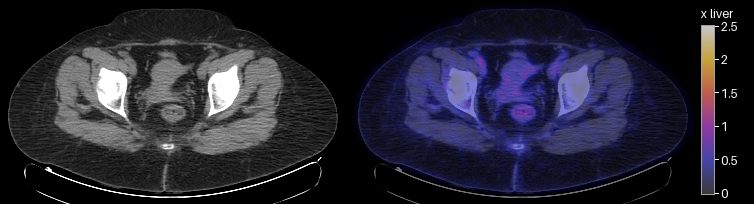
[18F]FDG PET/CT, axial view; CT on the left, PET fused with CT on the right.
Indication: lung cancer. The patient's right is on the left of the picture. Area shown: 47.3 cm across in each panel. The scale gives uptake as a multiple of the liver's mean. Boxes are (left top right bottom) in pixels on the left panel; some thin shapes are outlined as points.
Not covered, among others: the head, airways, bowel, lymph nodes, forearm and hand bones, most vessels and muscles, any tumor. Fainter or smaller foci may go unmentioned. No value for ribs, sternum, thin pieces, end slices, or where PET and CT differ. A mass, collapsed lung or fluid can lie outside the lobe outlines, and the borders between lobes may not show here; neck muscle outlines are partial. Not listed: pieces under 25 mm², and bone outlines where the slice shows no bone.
Pelvic level.
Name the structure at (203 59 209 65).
Left external iliac or femoral artery.
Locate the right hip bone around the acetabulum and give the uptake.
At (98 68 126 117); mean uptake 0.4 times the liver's.
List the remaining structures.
Right femur: (97 78 115 96)
Right gluteus minimus: (80 72 99 106)
Right gluteus maximus: (58 108 141 150); mean uptake 0.3 times the liver's
Left iliopsoas: (207 50 247 72); mean uptake 0.2 times the liver's
Right gluteus medius: (56 66 82 109); mean uptake 0.3 times the liver's
Right external iliac or femoral vein: (128 63 136 75)
Left gluteus medius: (244 66 278 114); mean uptake 0.3 times the liver's
Left ilium and acetabulum: (208 66 238 115); mean uptake 0.4 times the liver's
Left gluteus maximus: (191 109 274 153); mean uptake 0.2 times the liver's
Right external iliac or femoral artery: (124 57 131 63)
Left gluteus minimus: (234 65 255 108); mean uptake 0.2 times the liver's
Coccyx or lowest sacrum: (162 144 173 149)
Left external iliac or femoral vein: (197 64 206 78)
Right iliopsoas: (90 50 126 72); mean uptake 0.3 times the liver's